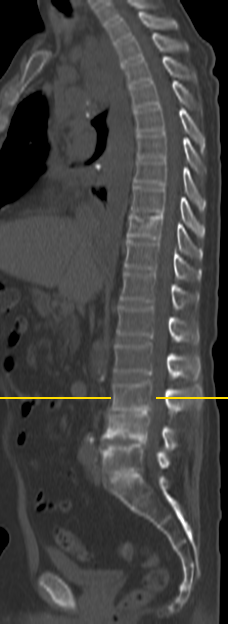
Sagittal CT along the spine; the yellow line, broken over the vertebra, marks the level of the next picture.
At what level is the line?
The line crosses the L3 vertebral body.
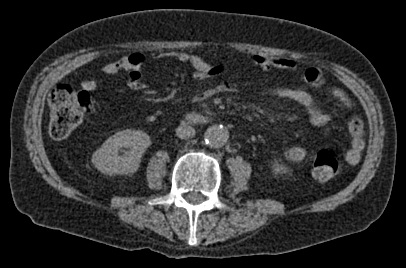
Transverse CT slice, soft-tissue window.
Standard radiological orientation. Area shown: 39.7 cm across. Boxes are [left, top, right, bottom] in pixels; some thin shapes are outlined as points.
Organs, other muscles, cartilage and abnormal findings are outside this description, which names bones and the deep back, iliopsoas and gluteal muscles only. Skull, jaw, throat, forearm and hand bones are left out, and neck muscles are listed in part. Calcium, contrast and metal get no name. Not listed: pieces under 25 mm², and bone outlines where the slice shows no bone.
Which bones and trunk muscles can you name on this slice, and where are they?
L3 vertebra at outline 190,153 204,154 218,163 216,198 222,205 198,212 195,244 188,244 190,217 186,208 173,201 170,204 148,202 170,193 174,165 180,157. Left deep back muscles at [201, 209, 260, 242]. Right deep back muscles at [122, 208, 188, 239]. The left psoas is at [229, 158, 248, 196]. Right psoas at [147, 152, 166, 188].